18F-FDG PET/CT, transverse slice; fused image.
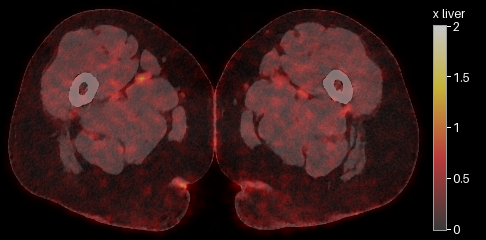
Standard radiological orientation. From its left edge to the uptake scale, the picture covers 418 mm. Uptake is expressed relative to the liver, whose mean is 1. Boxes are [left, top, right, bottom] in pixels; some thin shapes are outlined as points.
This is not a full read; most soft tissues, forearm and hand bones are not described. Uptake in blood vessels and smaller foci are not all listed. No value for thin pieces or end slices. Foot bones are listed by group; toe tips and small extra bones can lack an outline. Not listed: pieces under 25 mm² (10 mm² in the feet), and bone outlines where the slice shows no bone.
Thigh level.
Outlined structures:
- Left femur: [323, 69, 352, 103]; mean uptake 0.2 times the liver's
- Right femur: [69, 70, 99, 106]; mean uptake 0.2 times the liver's